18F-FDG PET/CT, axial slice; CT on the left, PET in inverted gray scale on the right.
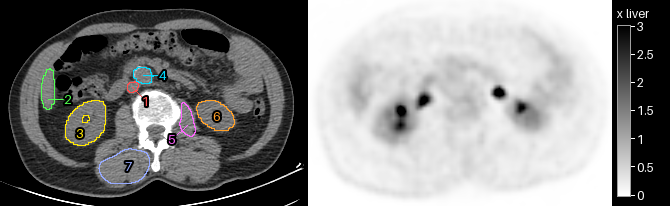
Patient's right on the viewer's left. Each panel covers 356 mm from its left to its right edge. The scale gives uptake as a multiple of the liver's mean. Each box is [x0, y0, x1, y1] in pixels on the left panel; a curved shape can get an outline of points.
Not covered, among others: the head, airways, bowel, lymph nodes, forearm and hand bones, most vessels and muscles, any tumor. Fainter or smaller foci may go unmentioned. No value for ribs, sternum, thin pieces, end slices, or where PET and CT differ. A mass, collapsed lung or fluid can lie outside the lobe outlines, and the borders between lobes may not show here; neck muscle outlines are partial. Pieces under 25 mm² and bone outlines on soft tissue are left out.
The slice passes through the abdomen.
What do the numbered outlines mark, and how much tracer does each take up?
1: inferior vena cava
2: liver, mean uptake on this slice 0.9 times the whole liver's mean
3: right kidney, mean uptake 1.5 times the liver's
4: aorta, mean uptake 0.7 times the liver's
5: left psoas, mean uptake 0.2 times the liver's
6: left kidney, mean uptake 1.4 times the liver's
7: right deep back muscles, mean uptake 0.3 times the liver's
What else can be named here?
Left deep back muscles: [162, 146, 215, 179]; mean uptake 0.3 times the liver's
Right psoas: [115, 106, 132, 138]; mean uptake 0.3 times the liver's
Vertebrae (parts of two levels): [133, 92, 178, 147] and outline 163,139 168,145 159,152 157,156 159,167 157,170 154,170 151,165 155,154 150,149 144,147 144,144 148,140 156,148; mean uptake 0.7 times the liver's
Increased uptake in or close to the left kidney lies at [209, 103, 218, 112]; peak above 3 times the liver's mean, the top of the scale. On PET there is increased uptake at [87, 105, 98, 130], in or next to the right kidney (peak above 3 times the liver's mean, the top of the scale).
There is increased uptake at [110, 94, 121, 106] and [185, 87, 196, 97] (brightest of these: peak above 3 times the liver's mean, the top of the scale).